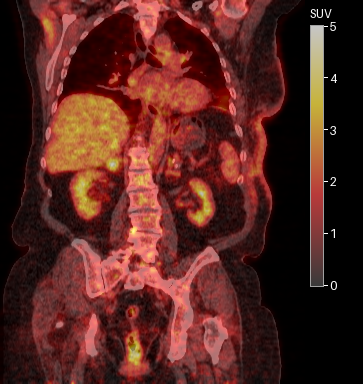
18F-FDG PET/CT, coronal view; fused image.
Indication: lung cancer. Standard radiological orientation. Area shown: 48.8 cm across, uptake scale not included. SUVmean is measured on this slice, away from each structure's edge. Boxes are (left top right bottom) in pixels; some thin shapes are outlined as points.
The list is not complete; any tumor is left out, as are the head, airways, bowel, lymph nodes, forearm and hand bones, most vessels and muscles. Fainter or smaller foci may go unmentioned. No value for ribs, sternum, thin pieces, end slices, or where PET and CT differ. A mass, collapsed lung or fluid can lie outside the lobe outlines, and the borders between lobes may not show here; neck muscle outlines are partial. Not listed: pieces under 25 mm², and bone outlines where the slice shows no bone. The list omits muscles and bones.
The plane lies in the middle of the trunk.
Anatomy and uptake:
- Left adrenal gland: (165 161 179 175)
- Right adrenal gland: (107 150 121 169)
- Left kidney: (187 178 214 226); SUVmean about 2.9
- Right kidney: (70 169 103 218); SUVmean about 2.9
- Liver: (46 94 130 173); SUVmean about 2.7
- Left lower lobe: (171 116 175 119)
- Right lower lobe: (58 69 140 121); SUVmean about 0.9
- Left upper lobe: (165 17 229 108); SUVmean about 0.9
- Right upper lobe: (68 15 134 72); SUVmean about 0.7
- Spleen: (218 140 238 183); SUVmean about 2.0
- Stomach: (171 116 205 149); SUVmean about 1.2
- Myocardium: (171 79 208 111); SUVmean about 1.9
- Left atrium: (140 73 175 100); SUVmean about 2.2
- Left ventricle: (176 90 194 100)
- Aorta: (148 116 166 164) and (154 34 170 51); SUVmean about 2.1
- Portal and splenic vein: (200 157 207 162) and (190 159 194 164)
- Pulmonary artery: (162 52 177 66); SUVmean about 2.2
On PET there is increased uptake at (198 191 203 196), in or next to the left kidney (peak SUV 4.8 in this picture).
There is also increased uptake at (130 347 138 357) (peak SUV 4.4 in this picture), outside the named organs. Uptake is also increased at (109 161 115 166) (peak SUV 4.8 in this picture).